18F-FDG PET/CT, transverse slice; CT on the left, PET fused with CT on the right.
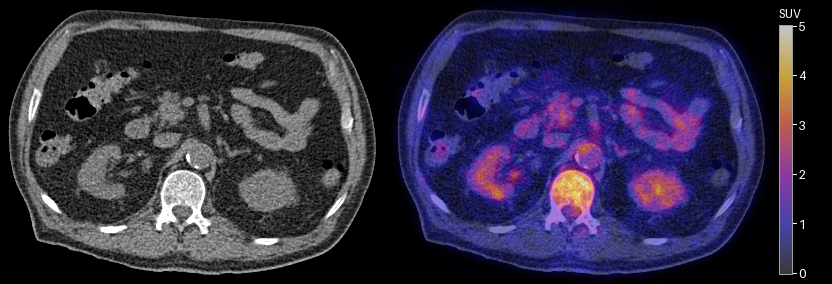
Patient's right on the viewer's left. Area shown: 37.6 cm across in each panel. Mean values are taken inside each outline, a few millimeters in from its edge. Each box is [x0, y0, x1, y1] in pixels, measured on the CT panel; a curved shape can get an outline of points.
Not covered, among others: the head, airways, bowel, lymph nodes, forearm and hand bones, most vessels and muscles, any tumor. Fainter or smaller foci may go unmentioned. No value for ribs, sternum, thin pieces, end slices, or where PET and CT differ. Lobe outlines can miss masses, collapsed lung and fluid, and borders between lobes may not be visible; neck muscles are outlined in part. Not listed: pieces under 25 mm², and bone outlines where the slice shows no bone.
Abdominal level.
Anatomy and uptake:
Left adrenal: [226, 147, 248, 156]
Left kidney: [239, 169, 296, 211]; mean SUV 2.5
Right kidney: [78, 144, 124, 199]; mean SUV 2.4
Pancreas: [154, 92, 184, 125]; mean SUV 2.1
Aorta: [186, 141, 213, 168]; mean SUV 2.1
IVC: [154, 132, 179, 146]; mean SUV 1.6
Left paraspinal muscles: [185, 226, 254, 259]; mean SUV 0.8
Right paraspinal muscles: [100, 224, 174, 254]; mean SUV 0.7
Vertebra: [155, 170, 210, 233]; mean SUV 3.5
Right ribs: [29, 89, 41, 119] and [42, 194, 59, 211] and [100, 226, 125, 231]
Left ribs: [328, 194, 345, 216] and [257, 238, 278, 243]